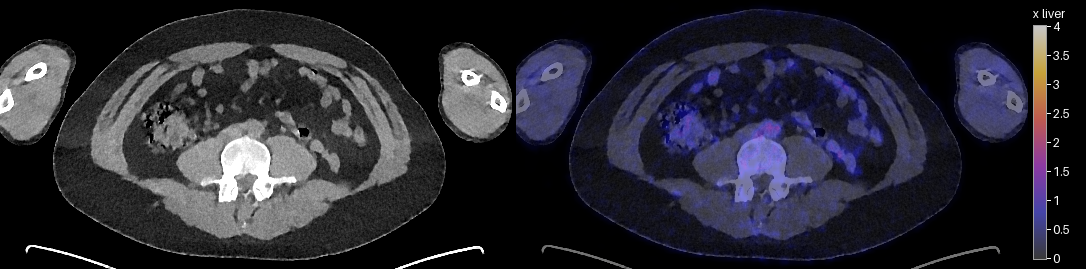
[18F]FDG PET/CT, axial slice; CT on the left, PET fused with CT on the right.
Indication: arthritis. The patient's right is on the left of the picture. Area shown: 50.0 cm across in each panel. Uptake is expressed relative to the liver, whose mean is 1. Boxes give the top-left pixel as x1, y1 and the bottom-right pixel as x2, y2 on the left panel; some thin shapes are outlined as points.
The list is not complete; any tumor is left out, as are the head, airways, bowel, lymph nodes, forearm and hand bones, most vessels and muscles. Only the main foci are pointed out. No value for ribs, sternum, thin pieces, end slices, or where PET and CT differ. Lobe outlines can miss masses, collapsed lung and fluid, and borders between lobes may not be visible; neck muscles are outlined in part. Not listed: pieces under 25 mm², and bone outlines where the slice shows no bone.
The slice passes through the abdomen.
On this slice:
- Inferior vena cava: x1=224 y1=125 x2=241 y2=137
- Left deep back muscles: x1=251 y1=188 x2=322 y2=236; mean uptake 0.2 times the liver's
- Right deep back muscles: x1=169 y1=191 x2=240 y2=235; mean uptake 0.2 times the liver's
- Left psoas: x1=269 y1=137 x2=313 y2=178; mean uptake 0.2 times the liver's
- Right psoas: x1=181 y1=139 x2=220 y2=179; mean uptake 0.2 times the liver's
- Vertebrae (parts of two levels): x1=201 y1=138 x2=295 y2=200 and x1=229 y1=188 x2=235 y2=198 and x1=255 y1=191 x2=261 y2=198; mean uptake 0.7 times the liver's